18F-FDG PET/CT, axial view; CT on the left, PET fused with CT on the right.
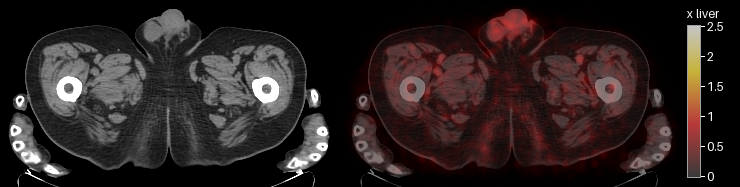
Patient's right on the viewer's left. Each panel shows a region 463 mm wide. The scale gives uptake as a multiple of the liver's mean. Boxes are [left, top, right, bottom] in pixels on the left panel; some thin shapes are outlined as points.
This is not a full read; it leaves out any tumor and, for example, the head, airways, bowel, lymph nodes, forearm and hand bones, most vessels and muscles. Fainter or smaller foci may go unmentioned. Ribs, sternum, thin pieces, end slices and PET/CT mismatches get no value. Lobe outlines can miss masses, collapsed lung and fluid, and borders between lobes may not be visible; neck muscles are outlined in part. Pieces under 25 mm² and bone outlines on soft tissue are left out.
Upper thighs.
Structures:
- Left gluteus maximus: [225, 117, 248, 142]; mean uptake 0.2 times the liver's
- Right gluteus maximus: [83, 117, 114, 141]; mean uptake 0.2 times the liver's
- Left femur: [252, 76, 278, 102]; mean uptake 0.2 times the liver's
- Right femur: [57, 76, 81, 101]; mean uptake 0.2 times the liver's